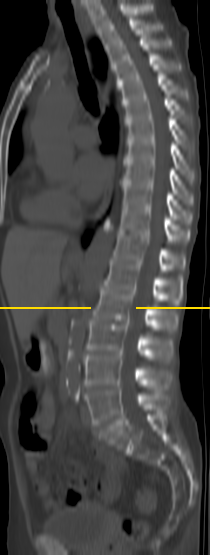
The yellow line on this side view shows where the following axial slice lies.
The slice is at L2.
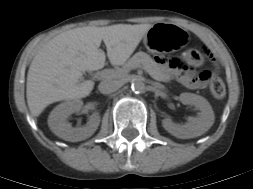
CT, axial slice, soft-tissue window.
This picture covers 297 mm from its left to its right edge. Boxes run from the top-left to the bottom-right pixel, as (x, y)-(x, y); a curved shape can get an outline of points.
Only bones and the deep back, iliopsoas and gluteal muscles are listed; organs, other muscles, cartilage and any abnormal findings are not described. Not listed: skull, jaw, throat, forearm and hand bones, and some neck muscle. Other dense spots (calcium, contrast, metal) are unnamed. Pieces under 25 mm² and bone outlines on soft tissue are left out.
The part of L1 is at (120, 145)-(125, 150) and (136, 145)-(140, 149). L2 vertebra at outline (125, 98) (136, 99) (143, 104) (146, 111) (146, 133) (164, 144) (153, 142) (144, 148) (135, 141) (131, 144) (129, 153) (125, 141) (116, 148) (104, 141) (96, 141) (113, 134) (113, 110). The left deep back muscles are at (135, 145)-(191, 171). The right deep back muscles are at (63, 147)-(125, 171). Left psoas at (149, 112)-(156, 133). Right psoas: (101, 115)-(108, 133). The right ribs are at (27, 115)-(35, 129) and (56, 142)-(65, 146). The left ribs are at (223, 111)-(228, 120) and (198, 139)-(204, 143).